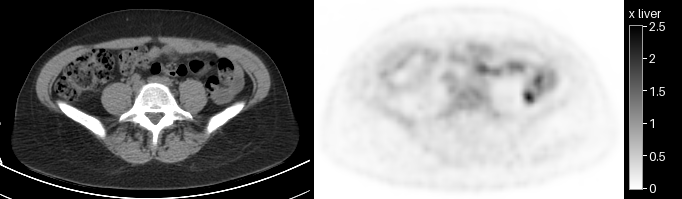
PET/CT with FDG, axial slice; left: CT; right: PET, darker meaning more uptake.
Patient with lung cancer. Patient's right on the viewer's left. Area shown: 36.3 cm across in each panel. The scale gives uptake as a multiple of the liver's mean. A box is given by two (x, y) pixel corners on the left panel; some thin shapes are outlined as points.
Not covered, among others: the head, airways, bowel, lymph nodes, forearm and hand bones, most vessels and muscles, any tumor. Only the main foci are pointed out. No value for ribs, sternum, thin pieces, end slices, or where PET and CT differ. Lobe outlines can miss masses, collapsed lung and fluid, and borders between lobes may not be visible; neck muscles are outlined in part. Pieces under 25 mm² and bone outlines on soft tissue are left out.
Lower abdomen, at the iliac crests.
Outlined structures:
- Left common iliac artery: (164, 77)-(171, 85)
- Right iliac artery: (132, 73)-(140, 81)
- Left common iliac vein: (148, 76)-(167, 85)
- Right common iliac vein: (132, 81)-(140, 90)
- Left deep back muscles: (159, 130)-(204, 161); mean uptake 0.3 times the liver's
- Right deep back muscles: (105, 128)-(149, 162); mean uptake 0.3 times the liver's
- Left psoas: (178, 81)-(204, 111); mean uptake 0.2 times the liver's
- Right psoas: (102, 83)-(131, 113); mean uptake 0.3 times the liver's
- Left ilium: outline (239, 103) (242, 105) (241, 108) (236, 109) (231, 117) (214, 128) (209, 127) (211, 120) (215, 116)
- Right ilium: outline (60, 104) (65, 104) (95, 119) (98, 122) (98, 131) (94, 132) (67, 115) (61, 109)
- Vertebra: outline (152, 84) (166, 87) (176, 105) (191, 116) (191, 119) (173, 119) (170, 123) (165, 123) (157, 132) (155, 142) (152, 130) (143, 124) (131, 120) (120, 121) (121, 116) (133, 107) (143, 88); mean uptake 0.9 times the liver's